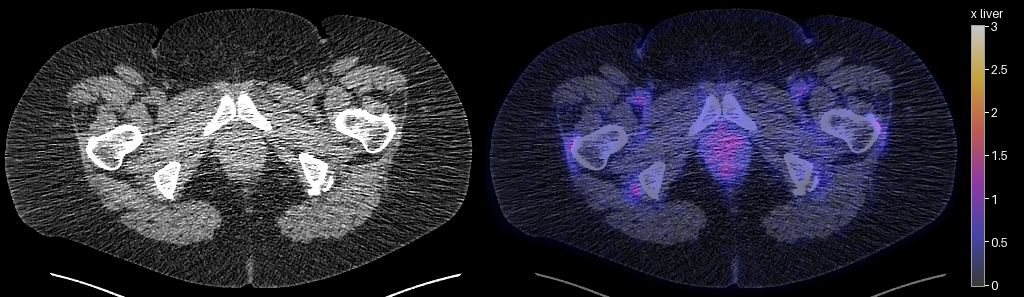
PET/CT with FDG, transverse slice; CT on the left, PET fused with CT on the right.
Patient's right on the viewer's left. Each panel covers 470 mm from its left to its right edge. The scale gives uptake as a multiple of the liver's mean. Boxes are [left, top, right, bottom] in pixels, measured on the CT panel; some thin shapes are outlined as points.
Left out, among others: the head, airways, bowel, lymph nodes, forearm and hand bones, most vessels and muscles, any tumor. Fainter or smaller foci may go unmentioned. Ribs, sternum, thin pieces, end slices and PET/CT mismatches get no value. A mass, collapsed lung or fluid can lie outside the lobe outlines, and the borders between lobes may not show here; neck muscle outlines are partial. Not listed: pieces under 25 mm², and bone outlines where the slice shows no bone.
Pelvis.
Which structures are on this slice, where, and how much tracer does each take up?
Left gluteus maximus, [283, 159, 388, 239], about 0.2 x liver. Right gluteus maximus, [91, 176, 217, 241], about 0.2 x liver. Left iliopsoas muscle, [326, 86, 350, 107], about 0.2 x liver. Right iliopsoas muscle [127, 103, 148, 125]: about 0.3 x liver. Left ischium, [298, 153, 332, 195], about 0.4 x liver. The left pubis is at [237, 91, 274, 134], about 0.5 x liver. The right ischium is at [154, 162, 180, 198], about 0.4 x liver. Right pubis outline 225,94 233,102 234,116 210,135 199,139: about 0.5 x liver. Left femur, [334, 109, 395, 152], about 0.3 x liver. The right femur is at [86, 124, 142, 170], about 0.3 x liver.